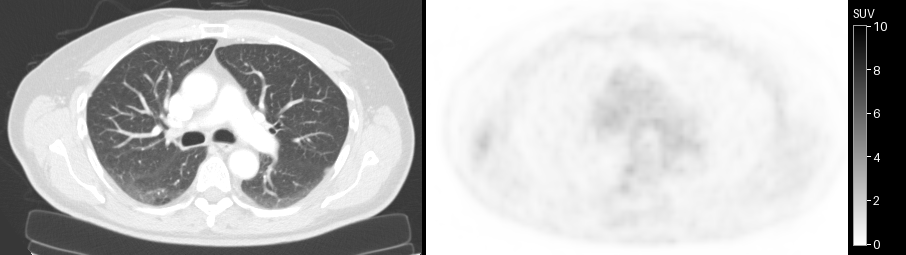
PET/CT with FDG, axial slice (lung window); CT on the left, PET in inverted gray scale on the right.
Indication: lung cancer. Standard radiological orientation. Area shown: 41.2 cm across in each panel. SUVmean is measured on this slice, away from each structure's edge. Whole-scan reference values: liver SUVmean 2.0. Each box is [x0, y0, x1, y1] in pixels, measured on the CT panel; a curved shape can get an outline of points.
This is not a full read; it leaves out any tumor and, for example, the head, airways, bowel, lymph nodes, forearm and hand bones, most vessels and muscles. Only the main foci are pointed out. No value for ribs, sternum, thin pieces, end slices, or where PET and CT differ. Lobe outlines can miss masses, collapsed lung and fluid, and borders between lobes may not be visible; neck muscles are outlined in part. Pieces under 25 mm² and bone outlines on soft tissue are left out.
Chest.
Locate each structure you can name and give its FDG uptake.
| Structure | Location | Uptake |
|---|---|---|
| left lower lobe | [241, 153, 326, 208] | SUVmean 0.5, well below the liver |
| right lower lobe | [121, 146, 206, 205] | SUVmean 0.5, well below the liver |
| left upper lobe | [214, 44, 349, 169] | SUVmean 0.4, well below the liver |
| right upper lobe | [87, 38, 217, 186] | SUVmean 0.4, well below the liver |
| aorta | [184, 73, 217, 105] and [228, 149, 258, 177] | SUVmean 1.4, below the liver |
| pulmonary artery | outline 224,86 238,90 253,120 275,141 272,149 251,145 229,120 209,126 191,125 213,108 | SUVmean 1.5, below the liver |
| left deep back muscles | [218, 209, 253, 229] | SUVmean 0.7 |
| right deep back muscles | [173, 209, 206, 228] | SUVmean 1.0 |
| left scapula | outline 369,151 373,152 377,161 362,169 357,182 350,190 323,206 325,199 344,183 348,184 356,180 364,156 | - |
| right scapula | outline 56,140 62,143 75,176 81,182 93,186 103,201 77,181 71,174 65,157 50,148 | - |
| sternum | [199, 24, 228, 36] | - |
| vertebrae (parts of two levels) | [198, 158, 229, 191] and [194, 200, 232, 216] and [207, 217, 213, 226] | SUVmean 1.3 |
| right ribs | [104, 41, 144, 74] and [77, 93, 86, 111] and [77, 120, 86, 137] and [88, 150, 110, 188] and [148, 197, 192, 213] | - |
| left ribs | [273, 36, 318, 65] and [341, 83, 352, 99] and [350, 110, 357, 131] and [331, 146, 347, 179] and outline 232,195 243,204 259,210 298,208 286,214 258,216 249,208 237,203 | - |